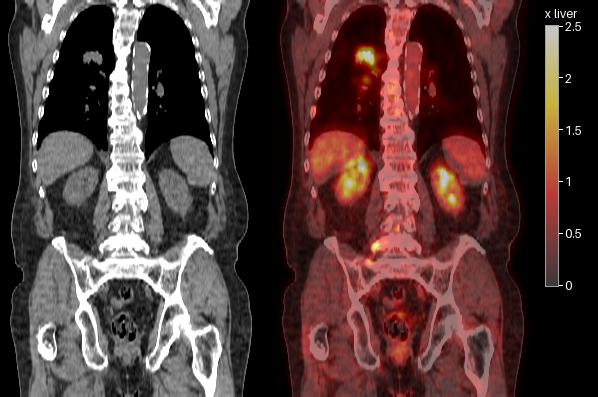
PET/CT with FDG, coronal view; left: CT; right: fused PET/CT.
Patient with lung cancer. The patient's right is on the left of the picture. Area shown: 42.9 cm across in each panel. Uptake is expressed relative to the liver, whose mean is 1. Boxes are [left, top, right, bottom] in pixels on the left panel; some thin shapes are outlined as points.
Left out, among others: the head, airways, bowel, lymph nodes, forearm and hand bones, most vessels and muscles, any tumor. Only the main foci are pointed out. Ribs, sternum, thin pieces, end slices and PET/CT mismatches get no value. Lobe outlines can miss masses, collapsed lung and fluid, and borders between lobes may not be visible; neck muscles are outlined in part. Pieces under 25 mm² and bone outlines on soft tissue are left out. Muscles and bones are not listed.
The plane lies in the back part of the trunk.
| Structure | Location | Uptake |
|---|---|---|
| left kidney | [159, 169, 191, 215] | about 1.6 x liver |
| right kidney | [63, 166, 97, 205] | about 1.5 x liver |
| liver | [38, 131, 92, 187] | mean uptake on this slice 1.0 times the whole liver's mean outside the focus |
| lower lobe of the left lung | [146, 59, 211, 158] | about 0.3 x liver |
| lower lobe of the right lung | [37, 59, 114, 149] | about 0.4 x liver |
| upper lobe of the left lung | [138, 6, 200, 96] | about 0.2 x liver |
| upper lobe of the right lung | [54, 6, 113, 77] | about 0.3 x liver |
| spleen | [170, 134, 211, 187] | about 0.8 x liver |
| aorta | [132, 44, 149, 115] | about 0.8 x liver |
| pulmonary artery | [159, 81, 162, 93] | - |
On PET there is increased uptake at [167, 169, 176, 187] and [177, 194, 181, 202], in or next to the left kidney (highest among them: peak above the display maximum of 2.5 x liver). On PET there is increased uptake at [73, 178, 80, 187] and [86, 159, 93, 171], in or next to the right kidney (brightest of these: peak above the display maximum of 2.5 x liver).
Focal uptake in the right lung field, in or next to the upper lobe of the right lung, at [85, 47, 104, 65]: peak above the display maximum of 2.5 x liver. Focal uptake over the liver, at [78, 163, 80, 165]: up to 2.1 x liver. A focus of increased uptake lies in the right lung field, in or next to the lower lobe of the right lung, at [92, 78, 96, 80]; up to 1.5 x liver.